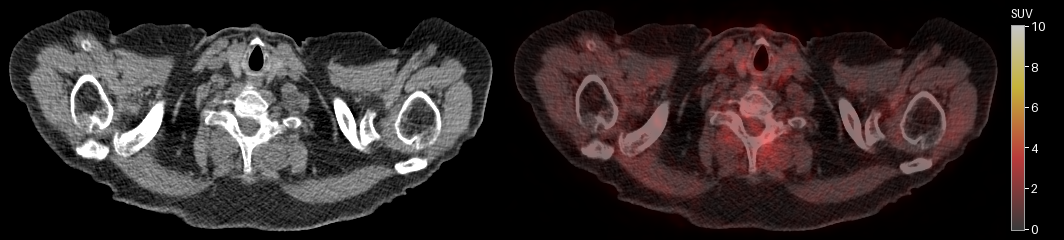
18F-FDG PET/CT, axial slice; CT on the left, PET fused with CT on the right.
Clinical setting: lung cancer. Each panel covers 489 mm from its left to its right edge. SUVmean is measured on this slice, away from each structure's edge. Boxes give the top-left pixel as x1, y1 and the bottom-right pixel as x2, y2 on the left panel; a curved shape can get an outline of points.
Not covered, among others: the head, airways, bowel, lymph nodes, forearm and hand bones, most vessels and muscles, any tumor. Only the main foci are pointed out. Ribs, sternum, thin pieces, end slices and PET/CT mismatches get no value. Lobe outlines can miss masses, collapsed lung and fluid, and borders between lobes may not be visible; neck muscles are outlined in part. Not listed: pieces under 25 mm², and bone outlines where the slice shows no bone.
Level of the thoracic inlet.
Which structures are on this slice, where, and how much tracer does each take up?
| Structure | Location | Uptake |
|---|---|---|
| left thyroid lobe | x1=267 y1=58 x2=282 y2=81 | - |
| right thyroid lobe | x1=229 y1=50 x2=243 y2=77 | - |
| left deep back muscles | x1=254 y1=141 x2=282 y2=174 | SUVmean about 1.9 |
| right deep back muscles | x1=211 y1=132 x2=238 y2=168 | SUVmean about 1.4 |
| left clavicle | outline 336,98 350,112 359,141 367,148 366,151 355,147 344,134 334,106 | SUVmean about 0.9 |
| right clavicle | x1=114 y1=101 x2=163 y2=154 | SUVmean about 1.0 |
| left humerus | x1=395 y1=91 x2=440 y2=150 | SUVmean about 0.6 |
| right humerus | x1=71 y1=74 x2=112 y2=134 | SUVmean about 0.6 |
| left scapula | x1=358 y1=113 x2=379 y2=147 and x1=396 y1=157 x2=425 y2=173 | SUVmean about 0.8 |
| right scapula | x1=78 y1=134 x2=107 y2=159 | SUVmean about 0.8 |
| vertebrae (parts of two levels) | x1=214 y1=87 x2=267 y2=112 and x1=235 y1=108 x2=245 y2=115 and outline 211,112 230,113 236,119 239,131 249,138 262,126 254,116 263,113 269,121 284,125 285,131 254,145 250,152 250,171 246,172 239,141 222,124 206,123 | SUVmean about 1.6 |
| left rib | x1=283 y1=118 x2=300 y2=126 | - |